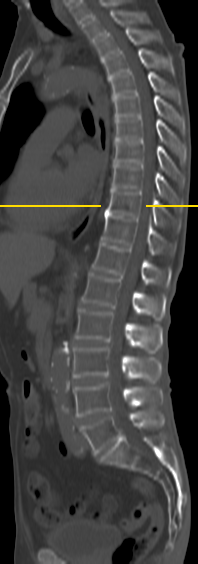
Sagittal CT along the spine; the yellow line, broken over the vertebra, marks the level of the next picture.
The line runs through the body of T10.
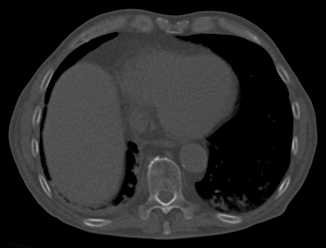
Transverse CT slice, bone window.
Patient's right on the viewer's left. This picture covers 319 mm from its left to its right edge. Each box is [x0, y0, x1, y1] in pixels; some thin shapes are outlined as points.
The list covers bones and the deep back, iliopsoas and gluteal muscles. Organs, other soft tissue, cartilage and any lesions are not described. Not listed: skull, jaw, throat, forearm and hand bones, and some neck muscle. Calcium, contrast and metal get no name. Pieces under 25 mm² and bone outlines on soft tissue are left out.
On this slice:
- Part of T9: [163, 221, 168, 234]
- T10 vertebra: [139, 158, 195, 219]
- Left 6th rib: [277, 66, 288, 83]
- Left 7th rib: [293, 103, 299, 118]
- Left 8th rib: [291, 136, 296, 154]
- Left 9th rib: [276, 176, 288, 199]
- Left 10th rib: [216, 213, 239, 222]
- Right 6th rib: [40, 70, 51, 91]
- Right 7th rib: [32, 107, 41, 126]
- Right 8th rib: [32, 139, 38, 155]
- Right 9th rib: [40, 175, 51, 197]
- Right 10th rib: [85, 220, 110, 226]
- Sternum: [162, 22, 181, 32]
- Left deep back muscles: [171, 213, 211, 231]
- Right deep back muscles: [123, 213, 161, 231]